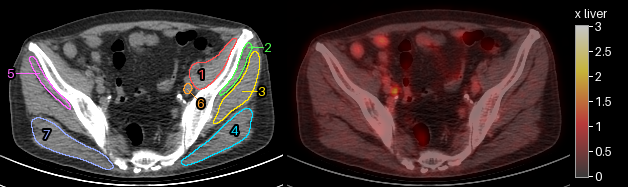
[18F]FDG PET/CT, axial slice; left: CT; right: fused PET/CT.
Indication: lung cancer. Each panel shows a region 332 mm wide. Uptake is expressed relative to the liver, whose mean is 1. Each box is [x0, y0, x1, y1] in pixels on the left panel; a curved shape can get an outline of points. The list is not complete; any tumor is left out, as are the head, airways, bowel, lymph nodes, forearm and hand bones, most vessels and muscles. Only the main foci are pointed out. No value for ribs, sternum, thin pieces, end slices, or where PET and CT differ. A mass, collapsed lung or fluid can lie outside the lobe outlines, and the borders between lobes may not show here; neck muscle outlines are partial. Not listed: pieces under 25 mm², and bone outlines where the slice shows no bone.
The slice passes through the pelvis.
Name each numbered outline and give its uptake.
1: left iliopsoas, mean uptake 0.3 times the liver's
2: left gluteus minimus
3: left gluteus medius, mean uptake 0.3 times the liver's
4: left gluteus maximus, mean uptake 0.3 times the liver's
5: right gluteus minimus
6: left iliac vein
7: right gluteus maximus, mean uptake 0.3 times the liver's
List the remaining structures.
Left iliac artery: [184, 76, 189, 82]
Right iliac artery: [96, 77, 102, 83]
Right iliac vein: [97, 84, 104, 93]
Right gluteus medius: outline 24,63 31,67 43,91 79,123 79,129 70,128 50,115 30,110 25,100 21,77; mean uptake 0.4 times the liver's
Right iliopsoas: [49, 53, 93, 93]; mean uptake 0.4 times the liver's
Left ilium: outline 244,30 250,31 252,37 243,46 232,76 213,98 209,116 195,140 186,147 186,115 189,105 226,68; mean uptake 0.4 times the liver's
Right ilium: outline 30,43 43,52 66,83 87,96 94,104 104,129 104,142 101,146 80,120 72,104 49,81 38,58 29,49; mean uptake 0.5 times the liver's
Sacrum: outline 182,136 183,151 171,164 161,165 157,169 141,167 137,172 134,171 130,160 135,153 148,151 162,157 168,156 179,148 and [111, 156, 128, 169] and [181, 110, 186, 130] and [100, 113, 107, 129]; mean uptake 0.3 times the liver's